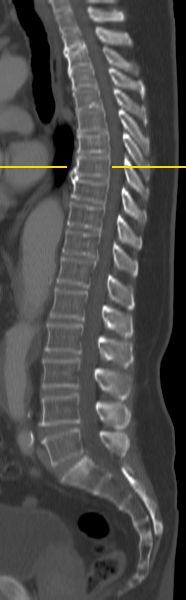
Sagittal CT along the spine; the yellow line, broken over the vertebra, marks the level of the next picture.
The line runs through the body of T8.
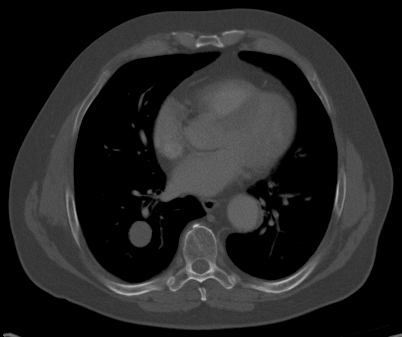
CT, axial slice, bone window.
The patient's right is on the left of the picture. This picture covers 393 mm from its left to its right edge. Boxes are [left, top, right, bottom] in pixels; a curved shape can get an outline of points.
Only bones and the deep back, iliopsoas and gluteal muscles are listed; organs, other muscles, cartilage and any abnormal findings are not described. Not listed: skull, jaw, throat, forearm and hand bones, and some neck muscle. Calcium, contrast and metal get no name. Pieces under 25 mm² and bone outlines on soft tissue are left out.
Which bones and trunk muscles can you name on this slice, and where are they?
On this slice:
Part of T7: [199, 287, 206, 300]
T8 vertebra: [170, 224, 233, 291]
Left 6th rib: [308, 75, 330, 112]
Left 7th rib: [335, 168, 344, 218]
Left 8th rib: outline 316,259 303,280 286,291 268,292 244,286 253,282 263,284 284,281 297,275 and [230, 273, 239, 282]
Right 6th rib: outline 99,79 103,83 90,101 73,134 77,112
Right 7th rib: [67, 190, 80, 247]
Right 8th rib: outline 171,272 172,277 161,289 151,289 141,294 121,294 105,283 144,284 163,278
Sternum: [195, 35, 223, 47]
Left deep back muscles: [207, 282, 249, 303]
Right deep back muscles: [156, 284, 197, 304]